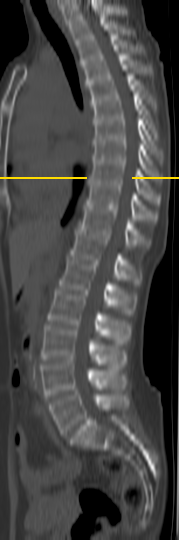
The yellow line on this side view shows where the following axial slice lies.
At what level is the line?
The line runs through the body of T9.
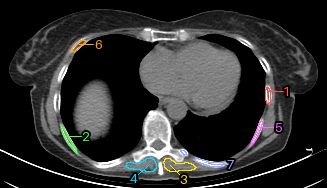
Transverse CT slice, soft-tissue window.
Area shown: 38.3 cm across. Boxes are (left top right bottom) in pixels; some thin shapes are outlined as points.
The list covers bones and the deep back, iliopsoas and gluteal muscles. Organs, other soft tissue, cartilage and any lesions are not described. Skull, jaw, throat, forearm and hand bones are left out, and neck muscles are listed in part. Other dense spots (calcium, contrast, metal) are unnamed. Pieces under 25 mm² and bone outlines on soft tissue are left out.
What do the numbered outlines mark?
1: left 7th rib
2: right 8th rib
3: left deep back muscles
4: right deep back muscles
5: left 8th rib
6: right 5th rib
7: left 9th rib
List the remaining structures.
Part of T8: (159 162 161 173)
T9 vertebra: (133 112 183 161)
Left 5th rib: (239 39 253 48)
Left 6th rib: (260 59 269 73)
Right 6th rib: (58 66 66 82)
Right 7th rib: (54 95 59 112)
Right 9th rib: (97 159 121 167)
Sternum: (150 30 178 40)